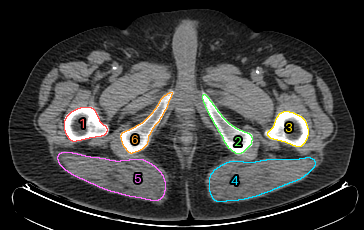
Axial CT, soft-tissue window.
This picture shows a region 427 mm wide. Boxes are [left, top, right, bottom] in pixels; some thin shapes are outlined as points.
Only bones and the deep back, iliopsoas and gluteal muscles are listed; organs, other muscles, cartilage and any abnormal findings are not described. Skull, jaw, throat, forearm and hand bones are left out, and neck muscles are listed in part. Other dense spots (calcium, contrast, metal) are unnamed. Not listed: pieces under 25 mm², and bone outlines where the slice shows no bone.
The slice passes through the pelvis.
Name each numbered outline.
1: right femur
2: left inferior pubic (ischiopubic) ramus and ischium
3: left femur
4: left gluteus maximus
5: right gluteus maximus
6: right inferior pubic (ischiopubic) ramus and ischium